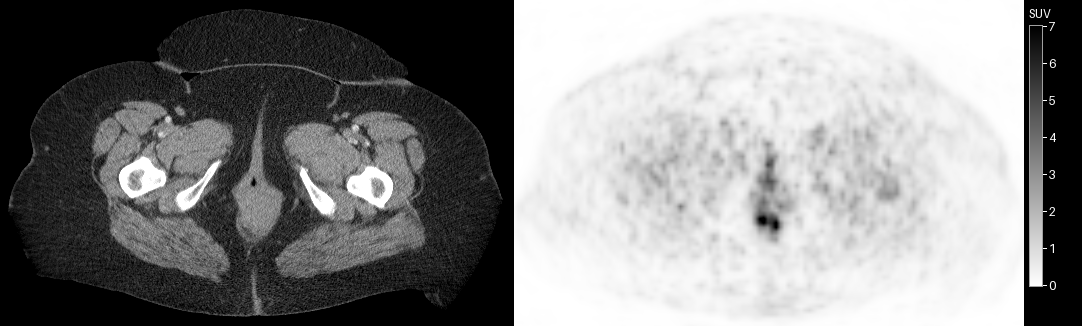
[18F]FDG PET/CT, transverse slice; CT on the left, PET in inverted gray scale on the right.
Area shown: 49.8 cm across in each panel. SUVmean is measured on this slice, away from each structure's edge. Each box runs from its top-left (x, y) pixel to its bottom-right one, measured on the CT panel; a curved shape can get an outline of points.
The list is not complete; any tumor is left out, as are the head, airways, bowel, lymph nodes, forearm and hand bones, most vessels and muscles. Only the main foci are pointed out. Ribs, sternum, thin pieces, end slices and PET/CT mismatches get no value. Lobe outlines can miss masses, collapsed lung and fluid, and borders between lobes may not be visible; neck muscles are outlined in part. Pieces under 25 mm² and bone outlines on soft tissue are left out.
The slice passes through the pelvis.
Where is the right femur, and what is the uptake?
At (119, 157) to (165, 197); mean SUV 1.8.
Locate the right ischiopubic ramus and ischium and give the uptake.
Outline (218, 160) (214, 173) (201, 189) (197, 201) (182, 210) (176, 204) (176, 196) (195, 185); mean SUV 1.4.
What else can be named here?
Right gluteus maximus: (112, 206) to (225, 276); mean SUV 0.7
Left gluteus maximus: (281, 211) to (417, 276); mean SUV 0.8
Left femur: (347, 166) to (392, 206); mean SUV 2.0
Left ischiopubic ramus and ischium: outline (301, 168) (305, 169) (312, 184) (332, 200) (334, 212) (326, 215) (313, 204) (299, 175); mean SUV 1.7
Further areas of uptake in the abdomen or pelvis: (243, 214) to (264, 229); peak above the display maximum of SUV 7.